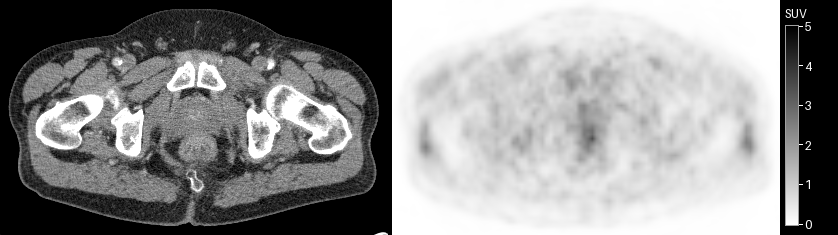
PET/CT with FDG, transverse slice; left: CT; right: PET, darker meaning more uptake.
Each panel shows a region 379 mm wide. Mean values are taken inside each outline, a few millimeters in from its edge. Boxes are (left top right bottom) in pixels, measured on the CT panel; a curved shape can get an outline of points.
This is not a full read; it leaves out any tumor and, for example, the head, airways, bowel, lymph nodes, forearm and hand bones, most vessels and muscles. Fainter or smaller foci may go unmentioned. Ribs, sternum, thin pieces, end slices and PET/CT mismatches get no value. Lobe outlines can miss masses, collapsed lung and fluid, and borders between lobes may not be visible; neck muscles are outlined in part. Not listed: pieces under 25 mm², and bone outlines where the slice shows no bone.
The slice passes through the pelvis.
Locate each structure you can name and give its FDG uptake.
The left femoral artery is at (267 59 274 67). Right femoral artery at (113 58 122 64). Left femoral vein at (252 56 266 70). Right femoral vein: (124 54 134 66). Left gluteus maximus (218 151 359 206): SUVmean 0.6. The right gluteus maximus is at (32 150 174 201), SUVmean 0.7. Left iliopsoas (281 62 314 93): SUVmean 0.8. The right iliopsoas is at (75 62 108 87), SUVmean 0.9. Left ischium (247 107 280 158): SUVmean 1.1. Left pubic bone, (198 59 225 90), SUVmean 1.6. The right ischium is at (113 108 143 155), SUVmean 1.4. Right pubic bone, (166 61 194 90), SUVmean 1.7. Coccyx or lowest sacrum at (190 178 203 192). The left femur is at (266 84 351 153), SUVmean 0.5. Right femur (35 89 119 148): SUVmean 0.6.